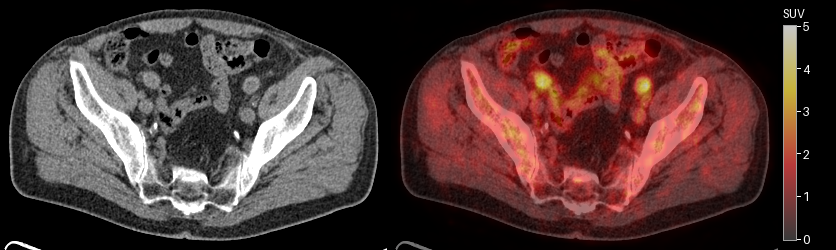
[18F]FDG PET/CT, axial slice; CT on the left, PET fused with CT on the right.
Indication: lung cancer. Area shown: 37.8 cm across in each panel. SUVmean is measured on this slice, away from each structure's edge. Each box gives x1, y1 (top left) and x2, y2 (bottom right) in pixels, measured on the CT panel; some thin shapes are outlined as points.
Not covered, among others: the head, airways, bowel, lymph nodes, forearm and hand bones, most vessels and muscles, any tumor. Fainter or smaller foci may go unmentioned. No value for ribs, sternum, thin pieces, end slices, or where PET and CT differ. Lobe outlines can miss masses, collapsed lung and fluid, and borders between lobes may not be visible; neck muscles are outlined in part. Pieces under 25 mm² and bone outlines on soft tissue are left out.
Pelvis.
| Structure | Location | Uptake |
|---|---|---|
| left iliac artery | x1=246 y1=78 x2=258 y2=90 | - |
| right iliac artery | x1=138 y1=91 x2=145 y2=98 | - |
| left iliac vein | x1=239 y1=105 x2=254 y2=121 | - |
| right iliac vein | x1=139 y1=99 x2=152 y2=112 | - |
| left paraspinal muscles | x1=204 y1=210 x2=220 y2=221 | - |
| right paraspinal muscles | x1=155 y1=204 x2=177 y2=217 | - |
| left gluteus maximus | x1=235 y1=167 x2=349 y2=218 | mean SUV 0.8 |
| right gluteus maximus | outline 39,151 78,159 106,171 134,188 145,211 130,211 86,187 45,177 35,163 | mean SUV 0.8 |
| left gluteus medius | x1=279 y1=85 x2=362 y2=170 | mean SUV 1.1 |
| right gluteus medius | x1=29 y1=73 x2=112 y2=164 | mean SUV 1.2 |
| left gluteus minimus | outline 327,81 340,87 328,121 302,146 287,149 289,142 315,117 319,88 | mean SUV 1.1 |
| right gluteus minimus | outline 55,67 66,70 72,100 100,130 103,143 85,134 65,114 53,83 | mean SUV 1.1 |
| left iliopsoas muscle | outline 306,59 318,69 300,81 285,106 271,117 264,117 258,107 262,93 | mean SUV 1.3 |
| right iliopsoas muscle | x1=75 y1=51 x2=135 y2=110 | mean SUV 1.3 |
| left iliac bone | outline 306,78 315,82 308,123 258,168 254,183 242,194 242,165 246,156 252,154 259,127 295,98 | mean SUV 1.9 |
| right iliac bone | outline 70,62 78,62 86,70 97,94 110,107 128,116 137,127 143,167 134,180 130,180 124,162 104,133 76,103 | mean SUV 2.0 |
| sacrum | x1=138 y1=139 x2=240 y2=214 | mean SUV 1.3 |